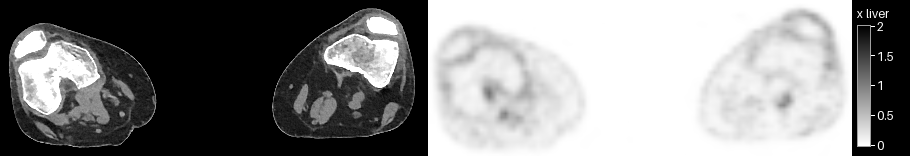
FDG PET/CT, axial view; left: CT; right: PET, darker meaning more uptake.
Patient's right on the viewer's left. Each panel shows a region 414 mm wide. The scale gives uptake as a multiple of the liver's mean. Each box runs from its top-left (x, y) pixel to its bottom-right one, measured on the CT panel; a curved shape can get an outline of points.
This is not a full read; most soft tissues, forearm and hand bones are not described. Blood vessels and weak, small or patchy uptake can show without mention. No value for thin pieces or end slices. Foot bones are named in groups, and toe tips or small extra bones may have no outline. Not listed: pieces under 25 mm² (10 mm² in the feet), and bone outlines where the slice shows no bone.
At or near the knees.
[{"structure": "left femur", "location": "(324, 32) to (398, 87)", "uptake": "mean uptake 0.1 times the liver's"}, {"structure": "right femur", "location": "(18, 40) to (98, 113)", "uptake": "mean uptake 0.2 times the liver's outside the focus"}, {"structure": "left patella", "location": "(367, 15) to (398, 34)", "uptake": "mean uptake 0.2 times the liver's"}, {"structure": "right patella", "location": "(15, 29) to (45, 57)", "uptake": "mean uptake 0.2 times the liver's"}]
A focus of increased uptake lies at the edge of the right femur, at (57, 87) to (64, 98); peak uptake 1.1 times the liver's mean. A blood vessel, other physiologic uptake, inflammation or a lesion can look like this.